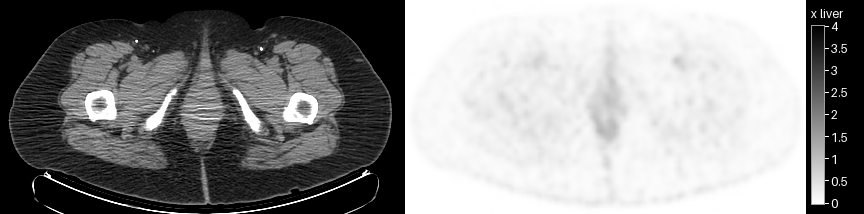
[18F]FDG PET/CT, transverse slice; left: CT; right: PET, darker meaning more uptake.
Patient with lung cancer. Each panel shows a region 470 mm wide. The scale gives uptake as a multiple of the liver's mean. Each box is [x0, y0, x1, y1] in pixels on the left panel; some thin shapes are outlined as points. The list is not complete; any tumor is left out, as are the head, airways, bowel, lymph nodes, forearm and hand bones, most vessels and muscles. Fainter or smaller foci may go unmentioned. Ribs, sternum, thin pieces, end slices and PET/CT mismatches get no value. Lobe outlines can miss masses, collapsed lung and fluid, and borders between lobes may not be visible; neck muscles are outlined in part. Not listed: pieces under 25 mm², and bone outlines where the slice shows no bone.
Pelvic level.
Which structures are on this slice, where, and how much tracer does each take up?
Left gluteus maximus [244, 126, 335, 168]: mean uptake 0.2 times the liver's. The right gluteus maximus is at [67, 125, 164, 167], mean uptake 0.2 times the liver's. Left inferior pubic (ischiopubic) ramus and ischium: outline 233,89 241,94 259,121 257,132 245,119. Right inferior pubic (ischiopubic) ramus and ischium at outline 174,89 175,92 167,104 160,122 154,128 147,129 146,121 161,107 166,96. The left femur is at [282, 92, 317, 123], mean uptake 0.3 times the liver's. Right femur, [85, 90, 117, 120], mean uptake 0.4 times the liver's.